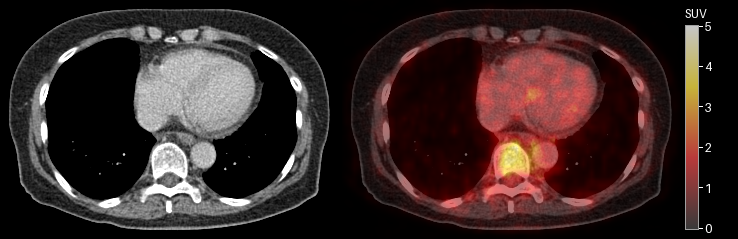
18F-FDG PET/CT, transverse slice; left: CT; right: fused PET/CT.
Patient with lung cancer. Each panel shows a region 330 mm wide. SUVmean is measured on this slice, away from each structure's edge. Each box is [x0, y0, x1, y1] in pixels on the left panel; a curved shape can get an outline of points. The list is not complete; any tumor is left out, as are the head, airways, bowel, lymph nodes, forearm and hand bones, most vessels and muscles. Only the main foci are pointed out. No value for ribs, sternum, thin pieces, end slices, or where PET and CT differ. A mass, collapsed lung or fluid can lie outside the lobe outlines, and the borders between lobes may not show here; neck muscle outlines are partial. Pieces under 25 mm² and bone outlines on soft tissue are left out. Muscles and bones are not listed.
Thoracic level.
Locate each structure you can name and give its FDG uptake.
Structures:
Left lower lobe: [203, 72, 295, 198]; SUVmean 0.5
Right lower lobe: [46, 83, 153, 198]; SUVmean 0.4
Right middle lobe: [51, 39, 138, 96]; SUVmean 0.3
Left upper lobe: [253, 51, 283, 81]
Myocardium: outline 228,59 238,60 252,69 258,90 246,118 230,130 211,133 202,127 202,123 216,125 226,122 247,101 251,90 247,72 239,67 223,68 193,97 189,107 183,94 208,66; SUVmean 1.3
Left atrium: [187, 109, 199, 122]
Right atrium: [133, 65, 182, 127]; SUVmean 1.3
Left ventricle: [190, 68, 250, 124]; SUVmean 1.4
Right ventricle: [157, 48, 229, 96]; SUVmean 1.2
Aorta: [190, 142, 216, 168]; SUVmean 1.7
Inferior vena cava: [137, 114, 164, 130]